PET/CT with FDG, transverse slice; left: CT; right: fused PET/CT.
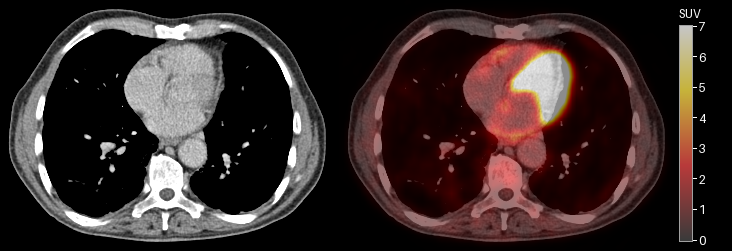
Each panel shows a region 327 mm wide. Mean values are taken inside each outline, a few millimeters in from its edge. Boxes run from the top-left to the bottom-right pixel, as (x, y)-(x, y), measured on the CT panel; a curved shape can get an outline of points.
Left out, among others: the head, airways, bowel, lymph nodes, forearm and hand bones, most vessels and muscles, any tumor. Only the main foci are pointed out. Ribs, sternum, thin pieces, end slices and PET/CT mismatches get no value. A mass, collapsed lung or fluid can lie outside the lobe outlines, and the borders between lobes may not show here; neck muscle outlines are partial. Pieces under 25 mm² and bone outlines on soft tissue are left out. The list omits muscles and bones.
Thoracic level.
Outlined structures:
Left lower lobe: (190, 89)-(292, 213); SUVmean about 0.5
Right lower lobe: (42, 109)-(157, 215) and (52, 114)-(69, 122); SUVmean about 0.8
Right middle lobe: outline (109, 29) (114, 29) (115, 31) (126, 32) (127, 34) (130, 35) (138, 35) (138, 36) (136, 35) (134, 36) (128, 35) (125, 41) (124, 40) (125, 34) (122, 32) (119, 33) (115, 37) (111, 34) (114, 35) (116, 33) (113, 30) (100, 32) (98, 34) (99, 35) (103, 35) (107, 33) (107, 37) (109, 38) (109, 40) (107, 41) (107, 47) (113, 59) (117, 59) (118, 58) (124, 58) (125, 60) (127, 58) (131, 60) (134, 59) (137, 54) (150, 45) (147, 41) (147, 39) (162, 40) (162, 42) (159, 42) (158, 44) (153, 45) (146, 53) (144, 53) (143, 55) (139, 56) (135, 60) (134, 64) (132, 64) (131, 67) (128, 70) (125, 69) (125, 65) (124, 64) (121, 64) (118, 67) (119, 71) (121, 73) (125, 73) (125, 75) (120, 75) (117, 79) (121, 83) (122, 82) (121, 79) (123, 78) (122, 80) (122, 93) (123, 94) (122, 99) (123, 100) (125, 99) (126, 104) (131, 108) (131, 111) (127, 111) (126, 113) (121, 113) (120, 115) (113, 115) (112, 113) (109, 113) (108, 111) (95, 110) (94, 108) (78, 108) (77, 110) (66, 111) (65, 113) (61, 113) (60, 115) (55, 116) (54, 118) (49, 119) (48, 121) (44, 122) (44, 106) (46, 105) (47, 96) (49, 95) (51, 96) (52, 95) (50, 92) (49, 93) (49, 89) (50, 86) (52, 85) (53, 80) (55, 79) (56, 71) (58, 70) (59, 65) (61, 64) (62, 59) (63, 59) (61, 63) (62, 64) (64, 63) (67, 68) (68, 65) (75, 59) (74, 56) (71, 58) (71, 56) (76, 55) (75, 58) (78, 59) (79, 58) (78, 56) (81, 51) (82, 52) (85, 51) (90, 52) (91, 51) (86, 46) (86, 44) (89, 47) (90, 46) (90, 42) (92, 41) (95, 46) (97, 45) (93, 49) (92, 55) (90, 55) (89, 52) (87, 55) (83, 56) (82, 58) (83, 59) (85, 58) (87, 60) (95, 60) (96, 64) (100, 67) (108, 66) (104, 69) (104, 71) (108, 73) (109, 72) (108, 68) (110, 68) (114, 65) (111, 59) (106, 58) (109, 55) (105, 49) (101, 48) (104, 44) (102, 41) (99, 41) (100, 38) (97, 37) (98, 35) (95, 34) (87, 38) (90, 35) (97, 34) (98, 32) (101, 31) (108, 31) and (130, 41)-(136, 52); SUVmean about 0.5
Left upper lobe: (212, 32)-(286, 124) and (256, 84)-(271, 91); SUVmean about 0.9
Myocardium: (183, 69)-(220, 108); over SUV 7, where the scale ends
Left atrium: (146, 103)-(203, 136); SUVmean about 1.8
Right atrium: (123, 60)-(165, 115); SUVmean about 1.4
Left ventricle: (178, 83)-(200, 104); SUVmean about 3.0
Right ventricle: (150, 43)-(214, 82); SUVmean about 3.8
Aorta: (178, 139)-(206, 167); SUVmean about 1.3